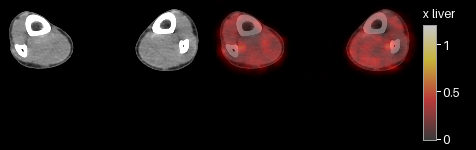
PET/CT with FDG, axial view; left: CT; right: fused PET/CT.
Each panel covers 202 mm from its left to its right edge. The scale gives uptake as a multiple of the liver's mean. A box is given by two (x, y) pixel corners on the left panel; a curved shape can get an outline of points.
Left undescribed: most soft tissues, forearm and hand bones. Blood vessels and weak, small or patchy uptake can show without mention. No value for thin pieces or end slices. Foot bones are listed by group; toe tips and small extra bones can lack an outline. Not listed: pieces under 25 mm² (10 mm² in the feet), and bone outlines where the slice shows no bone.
The slice passes through the lower legs.
[{"structure": "left fibula", "location": "(179, 39)-(188, 53)"}, {"structure": "right fibula", "location": "(15, 44)-(27, 56)"}, {"structure": "left tibia", "location": "(152, 12)-(175, 34)", "uptake": "mean uptake 0.1 times the liver's"}, {"structure": "right tibia", "location": "(25, 14)-(50, 36)", "uptake": "mean uptake 0.1 times the liver's"}]